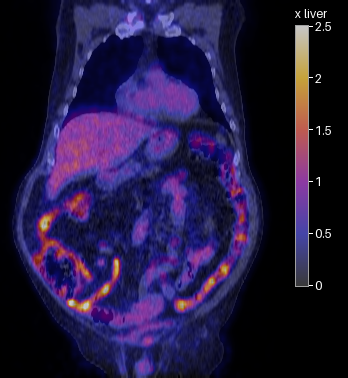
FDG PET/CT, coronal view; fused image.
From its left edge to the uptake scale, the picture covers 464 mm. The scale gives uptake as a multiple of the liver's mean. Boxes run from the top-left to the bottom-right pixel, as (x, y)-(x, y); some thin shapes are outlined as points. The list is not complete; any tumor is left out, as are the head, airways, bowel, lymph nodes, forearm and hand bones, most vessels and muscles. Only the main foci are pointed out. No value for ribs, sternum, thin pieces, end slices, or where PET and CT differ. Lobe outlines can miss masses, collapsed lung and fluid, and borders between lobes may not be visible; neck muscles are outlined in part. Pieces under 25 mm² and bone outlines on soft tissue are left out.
The plane lies in the front part of the trunk.
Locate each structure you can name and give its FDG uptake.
Anatomy and uptake:
Liver: (46, 112)-(156, 199); here 1.0 times the whole liver's mean
Middle lobe of the right lung: (64, 78)-(125, 124); about 0.3 x liver
Upper lobe of the left lung: (157, 37)-(225, 124); about 0.2 x liver
Upper lobe of the right lung: (81, 37)-(142, 83); about 0.2 x liver
Pancreas: (142, 166)-(159, 177)
Spleen: (217, 134)-(225, 143)
Stomach with its contents: (144, 131)-(178, 161) and (96, 159)-(140, 190); about 0.7 x liver
Heart muscle: (157, 84)-(199, 124); about 0.6 x liver
Right atrium: (116, 78)-(135, 108); about 0.6 x liver
Left ventricle: (166, 87)-(192, 118); about 0.8 x liver
Right ventricle: (130, 72)-(169, 121); about 0.7 x liver
Pulmonary artery: (158, 72)-(161, 74)
Left clavicle: (159, 12)-(173, 27); about 0.4 x liver
Right clavicle: (127, 12)-(135, 24)
Sternum: (130, 19)-(143, 33)
Right ribs: (104, 37)-(107, 43) and (88, 50)-(91, 58) and (79, 69)-(82, 74) and (72, 87)-(76, 96) and (64, 106)-(67, 115) and (54, 125)-(58, 136)
Left ribs: (177, 28)-(179, 33) and (190, 37)-(194, 43) and (205, 53)-(209, 58) and (211, 69)-(214, 77) and (215, 91)-(218, 99) and (221, 103)-(225, 111) and (230, 122)-(234, 130) and (234, 150)-(239, 165)
There is increased uptake outside the named organs at (40, 219)-(47, 230), (102, 284)-(108, 293), (80, 303)-(88, 308), (115, 259)-(118, 274), (69, 300)-(76, 305) and (179, 303)-(184, 308) (brightest of these: peak above the display maximum of 2.5 x liver).